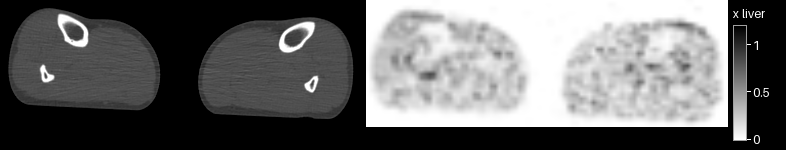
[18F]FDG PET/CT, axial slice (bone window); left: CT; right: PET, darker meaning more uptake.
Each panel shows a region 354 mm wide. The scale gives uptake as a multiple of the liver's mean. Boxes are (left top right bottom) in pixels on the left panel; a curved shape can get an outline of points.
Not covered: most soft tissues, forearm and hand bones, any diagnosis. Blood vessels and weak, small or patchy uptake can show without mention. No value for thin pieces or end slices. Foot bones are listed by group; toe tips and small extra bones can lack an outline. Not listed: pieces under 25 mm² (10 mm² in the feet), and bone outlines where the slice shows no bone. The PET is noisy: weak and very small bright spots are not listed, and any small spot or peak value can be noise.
Lower legs.
Left fibula at (304 75 318 92). Right fibula at (39 64 54 82). Left tibia, (278 21 315 53), mean uptake 0.1 times the liver's. Right tibia (56 13 88 48): mean uptake 0.1 times the liver's.